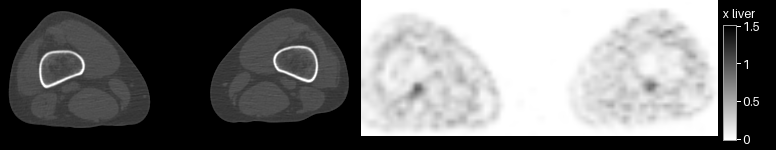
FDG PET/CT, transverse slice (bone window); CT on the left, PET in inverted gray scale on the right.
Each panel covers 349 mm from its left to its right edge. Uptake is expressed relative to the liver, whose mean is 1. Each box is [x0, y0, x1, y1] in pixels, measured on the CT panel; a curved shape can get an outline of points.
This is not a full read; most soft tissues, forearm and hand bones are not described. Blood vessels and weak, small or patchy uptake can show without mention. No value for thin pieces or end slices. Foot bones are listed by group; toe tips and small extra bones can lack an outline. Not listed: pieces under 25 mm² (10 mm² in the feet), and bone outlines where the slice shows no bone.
Thighs.
Left femur [272, 45, 318, 82]: about 0.1 x liver. The right femur is at [38, 50, 85, 88], about 0.2 x liver.